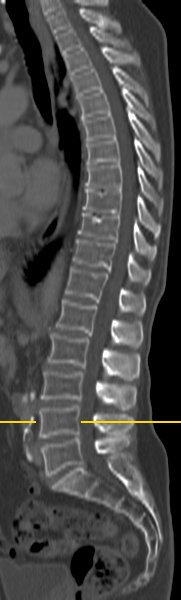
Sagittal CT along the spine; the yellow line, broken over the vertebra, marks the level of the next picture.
The line crosses the L4 vertebral body.
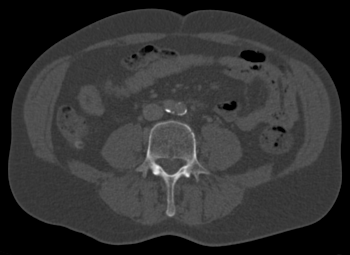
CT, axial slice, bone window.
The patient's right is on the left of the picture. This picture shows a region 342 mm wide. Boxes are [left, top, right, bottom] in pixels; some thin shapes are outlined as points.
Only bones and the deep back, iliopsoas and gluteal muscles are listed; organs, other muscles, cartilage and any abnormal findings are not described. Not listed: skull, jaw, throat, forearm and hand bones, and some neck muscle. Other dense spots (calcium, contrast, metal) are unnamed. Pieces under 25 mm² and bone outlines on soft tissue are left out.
| Structure | Location |
|---|---|
| L4 vertebra | outline 166,121 182,122 190,127 197,161 208,172 200,172 197,180 191,172 188,177 180,175 177,178 173,185 173,215 166,214 168,190 163,178 155,175 151,168 145,174 137,169 146,160 152,127 |
| left deep back muscles | [178, 181, 239, 223] |
| right deep back muscles | [101, 178, 164, 221] |
| left psoas | [201, 124, 239, 168] |
| right psoas | [105, 124, 142, 166] |